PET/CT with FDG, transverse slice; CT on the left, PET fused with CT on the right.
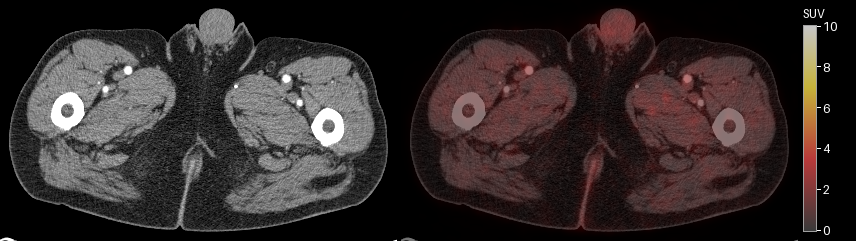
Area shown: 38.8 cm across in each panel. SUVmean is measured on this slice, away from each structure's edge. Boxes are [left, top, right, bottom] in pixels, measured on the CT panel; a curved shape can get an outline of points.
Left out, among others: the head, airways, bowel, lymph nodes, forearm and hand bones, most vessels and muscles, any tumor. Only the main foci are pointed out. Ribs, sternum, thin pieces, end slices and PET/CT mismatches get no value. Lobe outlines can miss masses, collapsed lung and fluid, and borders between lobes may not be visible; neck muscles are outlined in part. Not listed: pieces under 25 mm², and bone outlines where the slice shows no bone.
Level of the upper thighs, below the pelvic bones.
Left gluteus maximus, [233, 156, 335, 209], SUVmean 0.8. The right gluteus maximus is at [45, 147, 127, 197], SUVmean 0.7. Left femur, [312, 108, 343, 145], SUVmean 0.8. The right femur is at [51, 92, 83, 129], SUVmean 0.9.